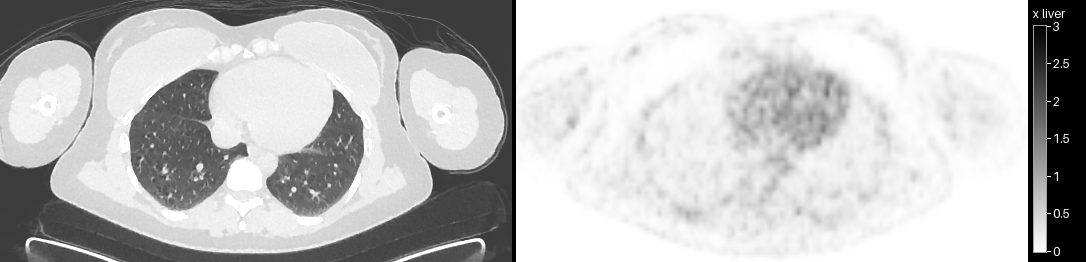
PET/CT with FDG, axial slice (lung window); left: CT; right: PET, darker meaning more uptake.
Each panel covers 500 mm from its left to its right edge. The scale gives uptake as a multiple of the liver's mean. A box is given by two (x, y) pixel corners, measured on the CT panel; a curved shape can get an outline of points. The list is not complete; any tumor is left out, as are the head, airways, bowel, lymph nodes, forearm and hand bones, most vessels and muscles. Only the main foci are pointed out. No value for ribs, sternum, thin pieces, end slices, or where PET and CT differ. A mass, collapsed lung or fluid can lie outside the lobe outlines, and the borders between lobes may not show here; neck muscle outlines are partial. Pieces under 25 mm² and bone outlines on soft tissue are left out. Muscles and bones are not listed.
Thoracic level.
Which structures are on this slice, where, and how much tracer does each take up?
Structures:
- Left lower lobe: (267, 124)-(364, 215); mean uptake 0.2 times the liver's
- Right lower lobe: (129, 113)-(248, 211); mean uptake 0.2 times the liver's
- Right middle lobe: (135, 69)-(218, 120); mean uptake 0.2 times the liver's
- Left upper lobe: (324, 90)-(363, 128)
- Myocardium: outline (306, 70) (316, 71) (327, 79) (331, 90) (330, 115) (307, 144) (291, 150) (271, 149) (252, 132) (252, 119) (283, 82); mean uptake 1.0 times the liver's
- Right atrium: (217, 107)-(236, 124)
- Left ventricle: (264, 77)-(323, 141); mean uptake 0.9 times the liver's
- Right ventricle: (221, 59)-(305, 121); mean uptake 0.8 times the liver's
- Aorta: (256, 152)-(277, 172); mean uptake 0.8 times the liver's
- Inferior vena cava: (212, 121)-(240, 146); mean uptake 0.6 times the liver's